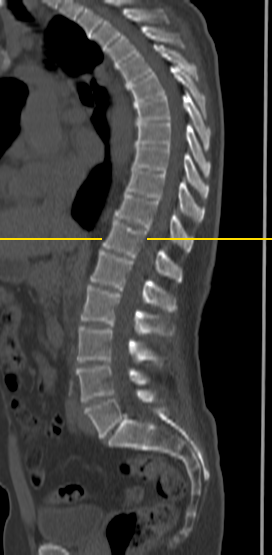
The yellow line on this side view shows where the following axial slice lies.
The line runs through the body of T12.
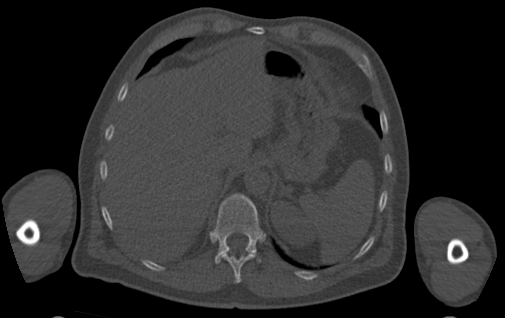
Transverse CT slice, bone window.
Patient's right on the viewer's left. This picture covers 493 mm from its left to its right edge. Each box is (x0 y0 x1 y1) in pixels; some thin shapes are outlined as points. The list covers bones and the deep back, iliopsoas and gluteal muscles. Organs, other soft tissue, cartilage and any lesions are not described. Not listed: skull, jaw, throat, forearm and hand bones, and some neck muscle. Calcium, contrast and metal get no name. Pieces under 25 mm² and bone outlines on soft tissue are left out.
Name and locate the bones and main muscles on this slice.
The part of T11 is at (223 254 253 281). T12 at (215 194 260 263). The left rib 6 is at (358 59 370 75). Left rib 7: (380 111 387 132). Left rib 8: (385 154 391 172). The left rib 9 is at (380 191 387 210). Left rib 10: (354 236 374 258). Left rib 11 at (295 271 317 278). The left rib 12 is at (259 234 264 242). Right rib 7 at (118 83 126 99). Right rib 8: (106 125 113 138). Right rib 9: (100 160 106 178). The right rib 10 is at (101 207 111 229). The right rib 11 is at (141 259 163 269). Right rib 12: (210 233 216 243). Sternum: (248 27 263 33). Left humerus at (447 238 468 265). The right humerus is at (16 219 39 247). The left paraspinal muscles are at (244 262 303 293). Right paraspinal muscles: (171 259 230 289).